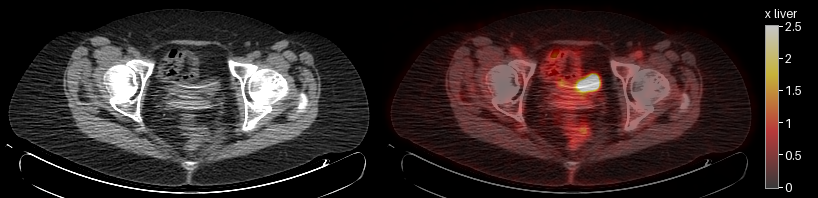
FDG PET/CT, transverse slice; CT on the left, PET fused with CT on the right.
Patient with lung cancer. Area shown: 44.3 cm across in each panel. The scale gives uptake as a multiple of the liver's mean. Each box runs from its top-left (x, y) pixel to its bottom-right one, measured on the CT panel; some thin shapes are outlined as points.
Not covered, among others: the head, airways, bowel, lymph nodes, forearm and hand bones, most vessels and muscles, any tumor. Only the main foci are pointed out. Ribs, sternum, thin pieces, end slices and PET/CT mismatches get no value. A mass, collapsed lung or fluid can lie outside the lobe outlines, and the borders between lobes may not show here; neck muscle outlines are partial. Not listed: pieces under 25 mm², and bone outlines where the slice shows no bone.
Pelvic level.
Urinary bladder (194, 81) to (219, 93): peak above 2.5 times the liver's mean, the top of the scale. The left femoral artery is at (254, 51) to (260, 57). The right external iliac or femoral artery is at (127, 47) to (133, 52). The left femoral vein is at (246, 54) to (253, 60). Right external iliac or femoral vein: (133, 50) to (139, 57). Left gluteus maximus, outline (305, 114) (310, 115) (310, 122) (303, 131) (294, 136) (235, 157) (214, 160) (209, 156) (214, 149) (231, 145), mean uptake 0.3 times the liver's. The right gluteus maximus is at outline (75, 108) (128, 129) (163, 148) (167, 157) (161, 159) (135, 153) (88, 135) (75, 122), mean uptake 0.3 times the liver's. Left gluteus medius: (307, 87) to (313, 97). Right gluteus medius, (66, 69) to (89, 108), mean uptake 0.4 times the liver's. Right gluteus minimus at (84, 79) to (105, 105). Left iliopsoas (266, 53) to (288, 72): mean uptake 0.3 times the liver's. Right iliopsoas (99, 45) to (123, 60): mean uptake 0.3 times the liver's. The left acetabulum, superior pubic ramus and ischium are at (230, 61) to (270, 130), mean uptake 0.4 times the liver's. The right hip bone around the acetabulum is at (110, 60) to (152, 122), mean uptake 0.4 times the liver's. Coccyx or lowest sacrum at (183, 162) to (195, 169). Left femur (249, 68) to (287, 105) and (300, 97) to (305, 108): mean uptake 0.2 times the liver's. Right femur, (103, 64) to (136, 99), mean uptake 0.2 times the liver's.